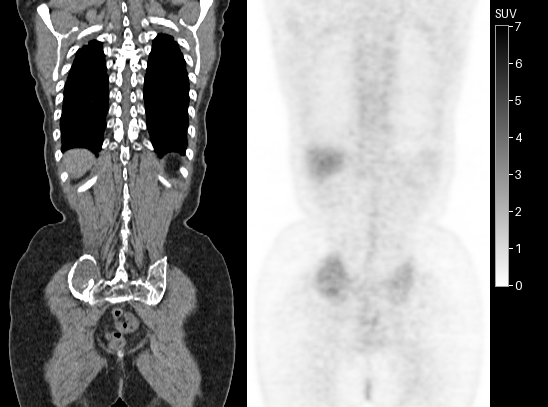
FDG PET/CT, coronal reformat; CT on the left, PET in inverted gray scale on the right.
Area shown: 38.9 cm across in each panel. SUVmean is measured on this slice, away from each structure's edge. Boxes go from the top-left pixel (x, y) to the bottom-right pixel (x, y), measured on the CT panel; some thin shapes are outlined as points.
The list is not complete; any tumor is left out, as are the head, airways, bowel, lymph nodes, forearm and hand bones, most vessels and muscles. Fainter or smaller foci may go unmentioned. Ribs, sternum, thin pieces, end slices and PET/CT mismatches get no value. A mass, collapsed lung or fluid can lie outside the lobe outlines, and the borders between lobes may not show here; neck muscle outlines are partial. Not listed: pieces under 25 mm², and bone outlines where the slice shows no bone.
The plane lies in the back part of the trunk.
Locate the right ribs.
Outline (92, 26) (100, 26) (100, 29) (98, 29) (97, 31) (92, 31) (91, 33) (87, 33) (86, 35) (83, 35) (82, 37) (78, 38) (78, 36) (84, 30) (87, 30) and (97, 34) to (108, 40) and (67, 47) to (77, 57) and (104, 47) to (110, 55) and (106, 60) to (112, 68) and (62, 66) to (69, 74) and (109, 73) to (114, 82) and (56, 81) to (62, 91) and (109, 88) to (114, 98) and (56, 94) to (61, 104) and (109, 103) to (114, 113) and (54, 111) to (59, 119) and (107, 118) to (113, 127) and (53, 129) to (58, 140) and (102, 139) to (108, 147) and (55, 150) to (61, 160) and (62, 173) to (66, 181) and (78, 178) to (94, 190).
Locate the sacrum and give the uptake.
At (89, 266) to (150, 305); SUVmean 1.4.
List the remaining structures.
Left deep back muscles: (127, 152) to (171, 277) and (128, 0) to (145, 35); SUVmean 0.9
Right gluteus maximus: (46, 264) to (101, 404); SUVmean 0.8
Right deep back muscles: (78, 152) to (122, 278) and (103, 0) to (122, 44); SUVmean 0.8
Right ilium: (68, 255) to (95, 299); SUVmean 2.3
Liver: (64, 148) to (93, 177); SUVmean 2.7
Left lower lobe: (143, 41) to (188, 155); SUVmean 0.6
Left ribs: outline (154, 17) (156, 19) (164, 19) (165, 21) (169, 21) (175, 26) (177, 31) (170, 27) (169, 25) (165, 25) (164, 23) (151, 22) (151, 19) (153, 19) and (146, 32) to (155, 38) and (178, 39) to (187, 50) and (143, 45) to (150, 53) and (184, 56) to (191, 67) and (140, 60) to (146, 68) and (188, 73) to (195, 83) and (137, 75) to (142, 83) and (136, 88) to (141, 98) and (189, 90) to (195, 100) and (137, 103) to (143, 113) and (188, 107) to (193, 117) and (138, 118) to (144, 128) and (188, 126) to (194, 136) and (144, 141) to (152, 149) and (186, 148) to (191, 158) and (181, 167) to (186, 175) and (159, 176) to (169, 185)
Right lower lobe: (59, 56) to (108, 153); SUVmean 0.7
Right upper lobe: (73, 41) to (103, 65)
Left ilium: (146, 257) to (166, 303); SUVmean 1.8
Right scapula: outline (41, 4) (44, 4) (47, 8) (48, 18) (55, 32) (66, 34) (73, 26) (76, 28) (75, 31) (68, 33) (67, 37) (62, 37) (59, 41) (56, 80) (53, 78) (53, 71) (57, 63) (57, 39) (38, 14) (37, 8); SUVmean 1.0
Left scapula: outline (200, 0) (211, 0) (211, 3) (196, 28) (195, 35) (199, 56) (199, 67) (196, 74) (196, 41) (190, 28) (180, 21) (188, 26) (193, 26) (197, 22) (200, 14); SUVmean 0.7
Left gluteus maximus: (137, 270) to (197, 406); SUVmean 0.8
Vertebrae (parts of 17 levels): (123, 2) to (125, 12) and (123, 17) to (128, 25) and (141, 19) to (147, 27) and (123, 28) to (131, 38) and (139, 32) to (146, 42) and (109, 34) to (115, 42) and (121, 39) to (134, 50) and (111, 49) to (144, 63) and (130, 60) to (139, 70) and (113, 62) to (124, 72) and (116, 73) to (120, 85) and (131, 73) to (136, 85) and (116, 92) to (120, 100) and (130, 92) to (135, 102) and (116, 107) to (120, 115) and (130, 107) to (136, 117) and (113, 118) to (122, 142) and (128, 120) to (138, 142) and (109, 143) to (116, 149) and (133, 143) to (141, 149) and (121, 146) to (128, 164) and (123, 169) to (126, 179) and (123, 184) to (128, 198) and (121, 201) to (129, 215) and (121, 216) to (128, 232) and (123, 233) to (126, 248) and (118, 249) to (124, 263); SUVmean 1.3
Left upper lobe: (153, 34) to (173, 44)